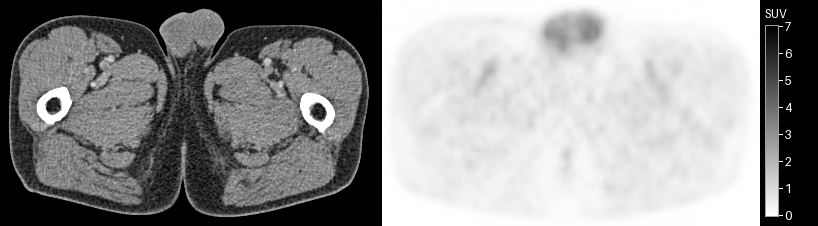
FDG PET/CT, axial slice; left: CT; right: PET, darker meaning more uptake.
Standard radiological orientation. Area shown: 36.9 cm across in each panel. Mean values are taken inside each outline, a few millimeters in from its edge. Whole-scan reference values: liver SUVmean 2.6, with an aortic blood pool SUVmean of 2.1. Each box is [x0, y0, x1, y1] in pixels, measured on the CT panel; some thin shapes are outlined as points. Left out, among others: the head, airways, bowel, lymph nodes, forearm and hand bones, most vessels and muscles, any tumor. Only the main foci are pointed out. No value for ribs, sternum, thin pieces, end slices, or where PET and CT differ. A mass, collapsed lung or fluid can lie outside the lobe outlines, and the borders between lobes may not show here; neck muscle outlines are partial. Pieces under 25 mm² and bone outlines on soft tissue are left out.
Upper thighs.
Left gluteus maximus, [231, 139, 331, 201], SUVmean 0.6. Right gluteus maximus [38, 136, 134, 197]: SUVmean 0.5. The left femur is at [300, 93, 334, 131], SUVmean 0.6. Right femur [37, 87, 70, 124]: SUVmean 0.5.